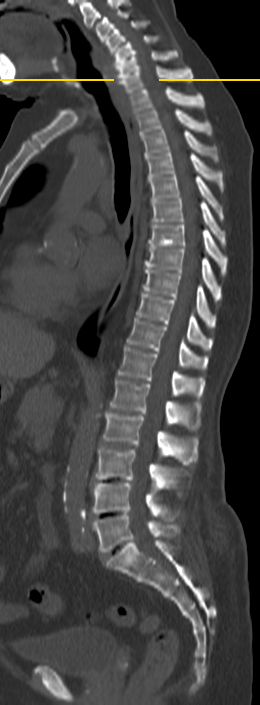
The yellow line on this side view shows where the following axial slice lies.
The slice is at C7.
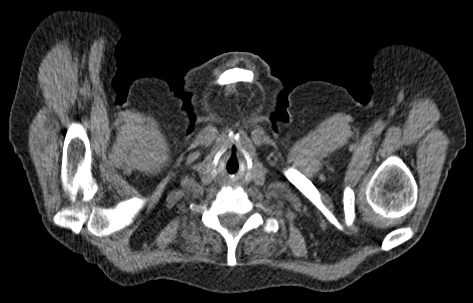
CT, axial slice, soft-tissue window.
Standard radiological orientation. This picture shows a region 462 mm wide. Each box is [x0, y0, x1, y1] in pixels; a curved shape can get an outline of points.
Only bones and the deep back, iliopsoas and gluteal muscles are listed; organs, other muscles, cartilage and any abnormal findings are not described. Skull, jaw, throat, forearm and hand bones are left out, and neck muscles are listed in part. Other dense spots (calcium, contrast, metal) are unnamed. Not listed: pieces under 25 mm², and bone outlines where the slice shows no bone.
| Structure | Location |
|---|---|
| C7 | outline 221,190 230,193 242,190 251,202 251,209 245,212 217,213 217,221 232,238 250,218 259,215 262,219 262,223 240,235 234,247 234,264 227,263 229,247 224,236 204,223 202,212 190,207 190,204 203,205 209,210 |
| part of T1 | [264, 219, 277, 231] |
| left clavicle | outline 290,169 312,184 325,206 347,229 333,224 288,178 286,172 |
| right clavicle | [88, 199, 142, 234] |
| left humerus | [366, 155, 416, 218] |
| right humerus | [62, 122, 96, 201] |
| left scapula | [383, 227, 412, 249] and [344, 189, 355, 228] |
| right scapula | [55, 199, 90, 231] |
| left paraspinal muscles (part) | [241, 232, 276, 260] |
| right paraspinal muscles (part) | [184, 230, 222, 257] |